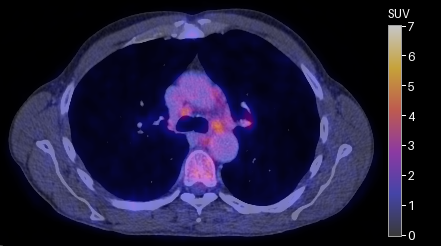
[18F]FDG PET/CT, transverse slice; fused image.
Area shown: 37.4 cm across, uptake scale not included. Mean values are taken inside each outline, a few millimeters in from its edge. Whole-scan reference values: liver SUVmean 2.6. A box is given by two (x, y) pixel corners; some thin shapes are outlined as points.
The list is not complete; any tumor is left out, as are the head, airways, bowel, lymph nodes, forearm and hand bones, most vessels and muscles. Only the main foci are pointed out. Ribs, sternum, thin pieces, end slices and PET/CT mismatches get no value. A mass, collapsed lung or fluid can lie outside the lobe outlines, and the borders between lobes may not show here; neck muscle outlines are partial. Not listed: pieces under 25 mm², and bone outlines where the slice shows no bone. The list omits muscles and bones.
The slice passes through the chest.
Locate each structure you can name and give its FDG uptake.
The left lower lobe is at (221, 141)-(313, 205), SUVmean 0.5, well below the liver. Right lower lobe (93, 138)-(188, 200): SUVmean 0.6, well below the liver. Left upper lobe, (197, 31)-(319, 150), SUVmean 0.5, well below the liver. The right upper lobe is at (69, 40)-(194, 174), SUVmean 0.4, well below the liver. Aorta (180, 72)-(214, 108) and (209, 131)-(237, 162): SUVmean 2.1, below the liver.